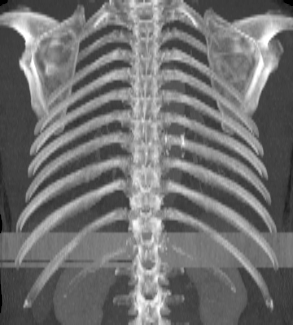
CT, coronal projection of the back half of the rib cage (maximum intensity).
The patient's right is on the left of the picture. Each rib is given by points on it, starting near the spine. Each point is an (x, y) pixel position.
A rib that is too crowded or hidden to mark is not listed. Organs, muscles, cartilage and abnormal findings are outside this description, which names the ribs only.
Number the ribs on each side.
Right 1st rib: (113, 9) (94, 18)
Left 1st rib: (172, 6) (193, 14)
Right 2nd rib: (115, 20) (95, 29)
Left 2nd rib: (173, 16) (195, 27)
Right 3rd rib: (117, 35) (96, 45)
Left 3rd rib: (175, 33) (196, 44)
Right 4th rib: (117, 53) (96, 65) (75, 79)
Left 4th rib: (175, 53) (196, 64)
Right 5th rib: (116, 73) (95, 85) (74, 97)
Left 5th rib: (175, 74) (195, 84) (214, 96)
Right 6th rib: (116, 93) (95, 103) (74, 114)
Left 6th rib: (174, 95) (195, 103) (216, 115)
Right 7th rib: (116, 115) (95, 123) (75, 133)
Left 7th rib: (175, 117) (195, 126) (216, 137)
Right 8th rib: (116, 137) (96, 143) (75, 153)
Left 8th rib: (175, 140) (196, 148) (216, 156)
Right 9th rib: (116, 161) (95, 170) (74, 178)
Left 9th rib: (175, 162) (195, 170) (216, 180)
Right 10th rib: (116, 185) (95, 195) (74, 206)
Left 10th rib: (174, 186) (195, 196) (216, 206)
Right 11th rib: (116, 213) (96, 223) (77, 240)
Left 11th rib: (175, 213) (196, 223) (218, 237)
Right 12th rib: (118, 250) (98, 263) (78, 277)
Left 12th rib: (177, 247) (198, 260) (219, 273)